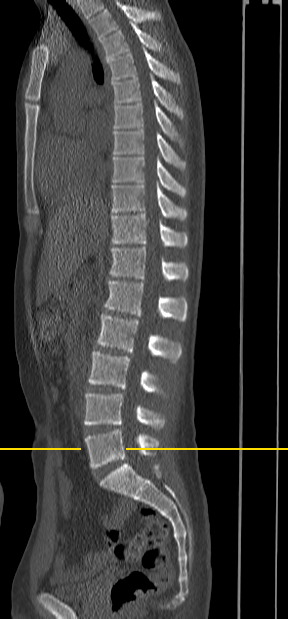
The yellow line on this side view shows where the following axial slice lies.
The line runs through the body of L5.
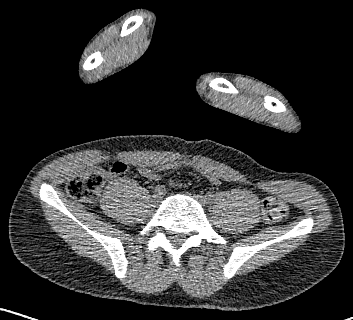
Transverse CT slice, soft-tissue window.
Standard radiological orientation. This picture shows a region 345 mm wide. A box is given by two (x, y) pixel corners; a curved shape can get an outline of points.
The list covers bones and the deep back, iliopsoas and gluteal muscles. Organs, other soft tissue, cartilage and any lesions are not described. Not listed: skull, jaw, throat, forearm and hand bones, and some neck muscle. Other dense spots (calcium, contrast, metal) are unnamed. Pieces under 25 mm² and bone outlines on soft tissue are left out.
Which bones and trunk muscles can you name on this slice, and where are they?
On this slice:
- L5 vertebra: outline (171, 196) (187, 196) (195, 200) (223, 242) (201, 237) (198, 245) (188, 247) (179, 256) (177, 264) (174, 256) (162, 246) (153, 249) (158, 236) (162, 236) (171, 249) (178, 250) (189, 238) (200, 233) (197, 229) (186, 232) (170, 230) (159, 224) (151, 224) (144, 234) (141, 232) (160, 205)
- Left ilium: outline (306, 218) (313, 220) (308, 232) (256, 252) (230, 278) (224, 276) (224, 266) (235, 247) (269, 241)
- Right ilium: outline (44, 182) (77, 218) (100, 234) (120, 241) (126, 259) (122, 278) (116, 275) (111, 257) (96, 239) (40, 197) (39, 187)
- Left deep back muscles: (183, 255)-(220, 294)
- Right deep back muscles: (129, 248)-(171, 291)
- Left gluteus medius: (241, 238)-(303, 272)
- Right gluteus medius: outline (43, 207) (59, 211) (94, 239) (108, 255) (109, 266) (101, 266) (73, 249) (44, 218)
- Left psoas: (211, 190)-(257, 230)
- Left iliacus: (241, 227)-(285, 243)
- Right psoas: (101, 179)-(151, 221)
- Right iliacus: outline (64, 199) (114, 225) (116, 232) (109, 234) (93, 229) (73, 214)